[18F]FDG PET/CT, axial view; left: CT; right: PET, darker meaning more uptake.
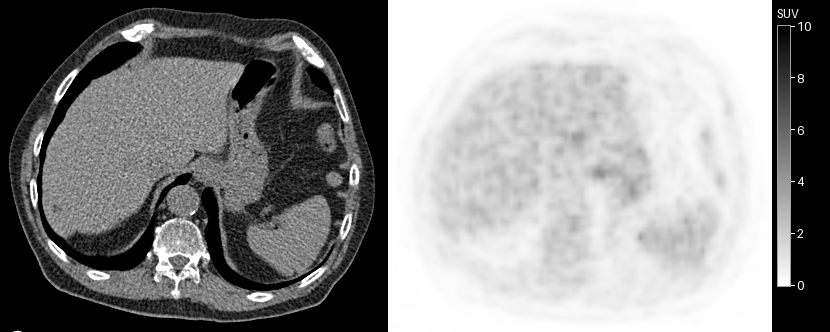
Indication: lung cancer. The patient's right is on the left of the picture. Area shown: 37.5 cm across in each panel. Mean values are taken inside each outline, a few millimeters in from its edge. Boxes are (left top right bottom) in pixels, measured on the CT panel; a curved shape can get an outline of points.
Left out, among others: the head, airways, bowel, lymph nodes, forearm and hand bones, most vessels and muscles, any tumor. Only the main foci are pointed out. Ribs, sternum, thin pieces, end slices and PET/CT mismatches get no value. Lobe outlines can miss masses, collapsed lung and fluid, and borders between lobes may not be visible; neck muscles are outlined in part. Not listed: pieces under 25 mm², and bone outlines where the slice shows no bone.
Level of the lung bases and upper abdomen.
[{"structure": "liver", "location": "(42 57 244 235)", "uptake": "SUVmean 1.9"}, {"structure": "left lower lobe", "location": "outline 207,189 215,203 222,261 237,276 267,289 248,289 234,284 217,269 205,235 210,216 202,197 and (276 283 287 287)"}, {"structure": "right lower lobe", "location": "outline 42,214 50,230 71,251 91,259 113,259 127,253 147,232 151,222 152,241 144,256 129,269 97,269 65,252 46,232 and outline 76,77 87,77 89,81 65,106 61,119 45,143 42,159 40,148 43,137 53,121 60,100 and (162 176 187 196) and (37 174 39 193)"}, {"structure": "right middle lobe", "location": "(77 43 138 78)"}, {"structure": "left upper lobe", "location": "(310 69 330 91)"}, {"structure": "spleen", "location": "(247 196 330 275)", "uptake": "SUVmean 2.0"}, {"structure": "stomach", "location": "(213 59 278 210)", "uptake": "SUVmean 1.8; in or next to it: peak SUV 4.3 in this picture"}, {"structure": "aorta", "location": "(167 185 199 215)", "uptake": "SUVmean 1.6"}, {"structure": "inferior vena cava", "location": "(160 159 175 172)"}, {"structure": "left deep back muscles", "location": "(183 279 242 309)", "uptake": "SUVmean 0.8"}, {"structure": "right deep back muscles", "location": "(110 273 170 296)", "uptake": "SUVmean 1.0"}, {"structure": "vertebrae (parts of two levels)", "location": "(154 219 204 282) and (160 270 193 295)", "uptake": "SUVmean 2.0"}, {"structure": "right ribs", "location": "(56 69 78 101) and (34 131 42 153) and (31 179 36 205) and (48 239 65 259) and (86 271 109 278)"}, {"structure": "left ribs", "location": "(334 88 347 121) and (350 163 358 184) and (340 214 352 238) and (203 253 208 260) and (300 266 324 285) and (248 293 273 301)"}]